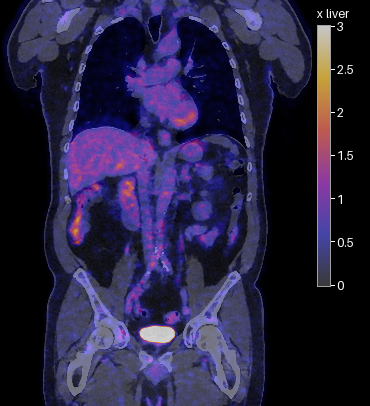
FDG PET/CT, coronal reformat; PET fused with CT.
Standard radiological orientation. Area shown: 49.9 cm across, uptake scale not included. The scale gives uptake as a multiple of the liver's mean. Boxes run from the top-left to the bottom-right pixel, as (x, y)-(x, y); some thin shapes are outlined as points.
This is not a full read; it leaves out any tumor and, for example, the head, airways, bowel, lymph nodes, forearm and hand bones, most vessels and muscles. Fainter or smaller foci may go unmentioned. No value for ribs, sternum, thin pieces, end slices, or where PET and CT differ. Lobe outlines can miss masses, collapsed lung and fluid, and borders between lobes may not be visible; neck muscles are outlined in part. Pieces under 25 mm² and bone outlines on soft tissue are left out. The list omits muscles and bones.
The plane lies in the middle of the trunk.
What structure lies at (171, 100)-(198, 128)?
Heart muscle, about 1.3 x liver.
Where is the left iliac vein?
At (182, 305)-(187, 314).
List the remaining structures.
IVC: (135, 139)-(153, 254) and (141, 119)-(146, 125); about 0.8 x liver
Right iliac vein: (124, 301)-(131, 314)
Upper lobe of the right lung: (80, 17)-(144, 84); about 0.2 x liver
Liver: (67, 126)-(140, 194) and (146, 149)-(153, 164); mean uptake on this slice 1.0 times the whole liver's mean
Left ventricle: (174, 106)-(185, 119)
Bladder: (140, 325)-(173, 343); peak above the display maximum of 3 x liver
Left iliac artery: (180, 289)-(187, 301)
Left common iliac artery: (160, 252)-(171, 273)
Portal or splenic vein: (193, 167)-(196, 170)
Lower lobe of the left lung: (177, 95)-(245, 144); about 0.2 x liver
Spleen: (202, 134)-(237, 153)
Left atrium: (144, 86)-(181, 119); about 0.9 x liver
Aorta: (156, 160)-(174, 249) and (158, 36)-(179, 54); about 0.8 x liver
Pulmonary artery: (131, 61)-(179, 85); about 0.8 x liver
Middle lobe of the right lung: (79, 81)-(132, 99); about 0.2 x liver
Lower lobe of the right lung: (73, 96)-(139, 136); about 0.3 x liver
Left kidney: (191, 201)-(211, 219) and (199, 190)-(207, 195)
Right iliac artery: (141, 266)-(152, 281) and (127, 290)-(134, 300)
Left common iliac vein: (152, 257)-(161, 271)
Pancreas: (198, 165)-(213, 179); about 0.6 x liver
Right common iliac vein: (144, 259)-(151, 266)
Stomach with its contents: (179, 141)-(202, 160); about 0.8 x liver
Upper lobe of the left lung: (178, 17)-(235, 106); about 0.2 x liver
Left adrenal: (180, 165)-(191, 181)
Further areas of uptake in the abdomen or pelvis: (75, 217)-(79, 221); up to 2.5 x liver.